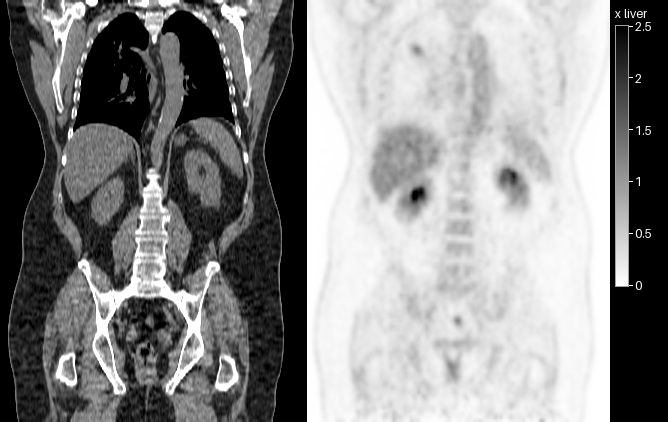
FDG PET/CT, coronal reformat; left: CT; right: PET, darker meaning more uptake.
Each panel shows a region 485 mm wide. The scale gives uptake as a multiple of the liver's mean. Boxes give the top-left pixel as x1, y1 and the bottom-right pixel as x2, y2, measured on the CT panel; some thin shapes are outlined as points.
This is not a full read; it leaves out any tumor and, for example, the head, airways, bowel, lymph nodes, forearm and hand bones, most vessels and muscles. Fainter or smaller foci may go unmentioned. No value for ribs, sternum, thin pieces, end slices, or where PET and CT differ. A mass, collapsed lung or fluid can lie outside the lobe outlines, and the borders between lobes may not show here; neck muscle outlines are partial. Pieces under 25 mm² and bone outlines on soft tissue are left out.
The plane lies in the back part of the trunk.
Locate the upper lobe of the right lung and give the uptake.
At x1=82 y1=13 x2=146 y2=83; about 0.2 x liver.
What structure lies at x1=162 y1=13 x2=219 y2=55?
Upper lobe of the left lung, about 0.2 x liver.
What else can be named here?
Left psoas muscle: x1=168 y1=200 x2=189 y2=268; about 0.2 x liver
Right gluteus medius: x1=54 y1=269 x2=89 y2=352; about 0.2 x liver
Left humerus: x1=247 y1=0 x2=253 y2=5
Right clavicle: x1=86 y1=0 x2=96 y2=5
Middle lobe of the right lung: x1=81 y1=81 x2=118 y2=96
Right iliac bone, acetabulum and ischium: outline 81,259 85,259 85,262 88,263 90,274 97,290 101,291 102,294 108,294 111,291 113,297 115,308 107,322 107,337 110,341 116,374 124,384 124,393 114,393 113,384 105,374 92,349 95,334 97,333 96,306 86,275 78,268 78,263 81,262; about 0.5 x liver
Left clavicle: x1=215 y1=0 x2=225 y2=2
Right humerus: x1=42 y1=0 x2=65 y2=24; about 0.2 x liver
Right gluteus minimus: x1=90 y1=316 x2=93 y2=324 and x1=83 y1=338 x2=88 y2=343
Lower lobe of the right lung: x1=74 y1=66 x2=148 y2=140; about 0.3 x liver
Right kidney: x1=91 y1=178 x2=123 y2=224; about 1.4 x liver
Liver: x1=64 y1=125 x2=132 y2=202; here 1.0 times the whole liver's mean
Right iliopsoas muscle: x1=94 y1=269 x2=109 y2=290
Left scapula: outline 222,3 227,3 229,9 232,9 233,6 242,6 244,9 244,15 241,19 243,22 243,46 250,66 250,90 247,105 244,105 244,100 247,96 247,78 239,31 222,15; about 0.3 x liver
Left iliacus muscle: x1=187 y1=275 x2=200 y2=290
Right gluteus maximus: x1=47 y1=319 x2=55 y2=337
Left femur: x1=215 y1=356 x2=237 y2=390; about 0.1 x liver
Vertebrae (parts of 8 levels): x1=128 y1=0 x2=148 y2=5 and x1=159 y1=0 x2=178 y2=5 and x1=145 y1=13 x2=162 y2=27 and x1=149 y1=28 x2=159 y2=40 and x1=144 y1=175 x2=160 y2=190 and x1=141 y1=194 x2=164 y2=212 and x1=135 y1=216 x2=169 y2=233 and x1=135 y1=238 x2=166 y2=258 and x1=132 y1=259 x2=164 y2=277; about 0.6 x liver
Aorta: x1=151 y1=31 x2=184 y2=165; about 0.8 x liver
Right ribs: x1=138 y1=13 x2=143 y2=18 and x1=98 y1=22 x2=107 y2=30 and x1=87 y1=38 x2=92 y2=46 and x1=81 y1=53 x2=85 y2=62 and x1=77 y1=69 x2=81 y2=74 and x1=75 y1=81 x2=80 y2=87 and x1=74 y1=94 x2=78 y2=102 and x1=72 y1=109 x2=75 y2=118 and x1=68 y1=128 x2=71 y2=140 and x1=62 y1=156 x2=65 y2=165 and x1=59 y1=194 x2=60 y2=202
Lower lobe of the left lung: x1=176 y1=47 x2=232 y2=124 and x1=184 y1=81 x2=185 y2=87; about 0.3 x liver
Right femur: x1=56 y1=353 x2=76 y2=387; about 0.2 x liver
Right scapula: outline 73,3 83,3 84,12 82,18 75,18 71,22 63,47 58,75 58,90 62,106 61,112 59,112 53,90 53,78 61,55 61,41 55,40 52,25 53,22 61,21 66,6 72,6; about 0.5 x liver
Left gluteus medius: x1=207 y1=272 x2=243 y2=352; about 0.2 x liver
Left gluteus minimus: x1=205 y1=328 x2=215 y2=346
Left ribs: x1=165 y1=9 x2=174 y2=18 and x1=195 y1=13 x2=205 y2=21 and x1=213 y1=28 x2=218 y2=37 and x1=220 y1=44 x2=224 y2=52 and x1=224 y1=59 x2=228 y2=65 and x1=226 y1=72 x2=231 y2=80 and x1=229 y1=88 x2=234 y2=96 and x1=232 y1=103 x2=235 y2=115 and x1=236 y1=125 x2=240 y2=137 and x1=244 y1=153 x2=247 y2=162 and x1=244 y1=194 x2=247 y2=202
Right psoas muscle: x1=113 y1=209 x2=136 y2=271; about 0.2 x liver
Left iliac bone, acetabulum and ischium: outline 209,263 218,263 219,268 211,278 201,303 199,330 203,352 197,362 175,384 172,393 166,393 165,388 168,378 173,378 176,374 182,347 187,337 188,322 183,315 182,309 179,308 179,303 183,294 198,294 199,291 203,290 203,281 206,280 206,269; about 0.4 x liver
Sacrum: x1=114 y1=278 x2=181 y2=305; about 0.6 x liver
Left kidney: x1=184 y1=150 x2=220 y2=205; about 0.8 x liver
Right adrenal: x1=130 y1=150 x2=134 y2=165 and x1=125 y1=159 x2=128 y2=162
Spleen: x1=189 y1=119 x2=242 y2=177; about 0.6 x liver
Increased uptake in or close to the left kidney lies at x1=205 y1=172 x2=208 y2=177; up to 2.3 x liver. On PET there is increased uptake at x1=105 y1=188 x2=116 y2=199, in or next to the right kidney (peak above the display maximum of 2.5 x liver).